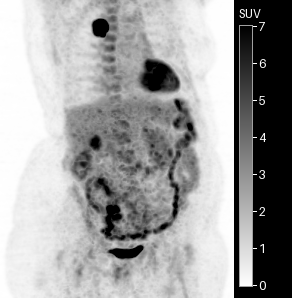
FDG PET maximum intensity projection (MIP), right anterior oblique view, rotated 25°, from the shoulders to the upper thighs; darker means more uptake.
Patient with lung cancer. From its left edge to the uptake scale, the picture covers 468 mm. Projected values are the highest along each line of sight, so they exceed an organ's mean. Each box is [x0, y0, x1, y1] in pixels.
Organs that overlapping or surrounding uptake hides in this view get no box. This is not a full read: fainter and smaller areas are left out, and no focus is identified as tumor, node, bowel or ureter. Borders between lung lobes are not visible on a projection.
Visible uptake, head to foot:
Heart: [111, 53, 181, 102]; peak above SUV 7, the top of the scale
Liver: [65, 94, 171, 162]; projected value about SUV 3.3
Left kidney: [134, 116, 179, 171]; peak SUV 6.3 in this picture
Urinary bladder: [106, 238, 147, 259]; peak above SUV 7, the top of the scale
There is a focus of increased uptake in the right lung field, in or next to the right upper lobe (peak above SUV 7, the top of the scale), at [91, 18, 109, 37].
Further increased uptake at [84, 176, 100, 213] (peak SUV 6.4 in this picture) lies outside the named organs, though on this projection it may overlap them. There is also increased uptake at [102, 185, 153, 241], [152, 164, 184, 234], [173, 98, 196, 149], [72, 147, 93, 179] and [86, 132, 103, 151] on this projection (highest among them: peak above SUV 7, the top of the scale).